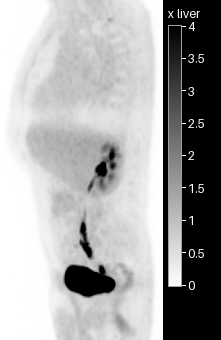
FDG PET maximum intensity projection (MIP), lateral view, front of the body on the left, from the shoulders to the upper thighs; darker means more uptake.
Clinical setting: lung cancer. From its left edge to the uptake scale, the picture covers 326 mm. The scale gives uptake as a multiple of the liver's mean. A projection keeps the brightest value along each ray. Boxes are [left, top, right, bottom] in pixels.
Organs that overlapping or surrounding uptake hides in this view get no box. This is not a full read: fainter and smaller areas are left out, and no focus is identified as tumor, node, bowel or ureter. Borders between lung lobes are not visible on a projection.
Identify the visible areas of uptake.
Liver, [22, 117, 124, 205], around 1.1 on the scale as projected. Bladder [62, 264, 117, 298]: peak above the display maximum of 4 x liver. The kidney region is at [87, 139, 126, 203], peak above the display maximum of 4 x liver.
Further increased uptake at [79, 239, 93, 260], [81, 232, 90, 245] and [97, 264, 106, 274] (highest among them: peak above the display maximum of 4 x liver) lies outside the named organs, though on this projection it may overlap them. There is also increased uptake at [79, 219, 87, 235] on this projection (peak above the display maximum of 4 x liver).